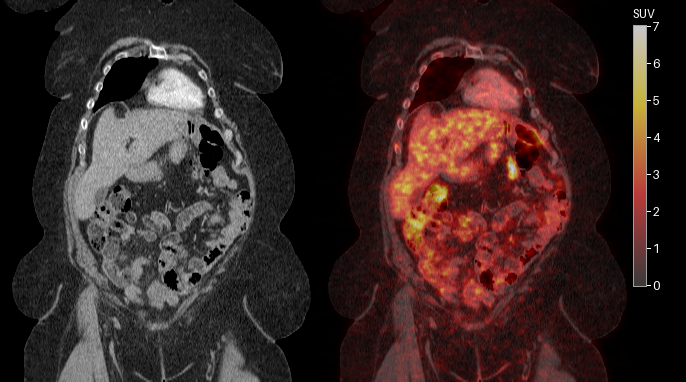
PET/CT with FDG, coronal slice; CT on the left, PET fused with CT on the right.
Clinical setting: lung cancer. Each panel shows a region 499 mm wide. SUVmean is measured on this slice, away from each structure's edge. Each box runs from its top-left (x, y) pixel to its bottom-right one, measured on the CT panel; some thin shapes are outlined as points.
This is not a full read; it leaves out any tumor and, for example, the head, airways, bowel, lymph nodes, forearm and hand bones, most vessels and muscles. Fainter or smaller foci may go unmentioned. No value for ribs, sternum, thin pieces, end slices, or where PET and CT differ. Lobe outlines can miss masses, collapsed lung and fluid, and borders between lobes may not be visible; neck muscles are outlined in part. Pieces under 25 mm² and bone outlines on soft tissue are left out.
The plane lies in the front part of the trunk.
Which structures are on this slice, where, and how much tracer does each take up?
On this slice:
Gallbladder: (94, 187) to (107, 205); SUVmean 2.0
Liver: (74, 107) to (190, 218); SUVmean 3.2
Right middle lobe: (94, 69) to (145, 109); SUVmean 0.6
Right upper lobe: (110, 58) to (156, 72); SUVmean 0.6
Stomach: (169, 118) to (203, 164) and (133, 163) to (162, 179); SUVmean 3.0; in or next to it: peak SUV 5.4 in this picture
Right ventricle: (149, 67) to (203, 109); SUVmean 1.9
Portal and splenic vein: (132, 135) to (135, 138)
Sternum: (150, 45) to (165, 57)
Right ribs: (104, 66) to (109, 74) and (96, 82) to (102, 91) and (87, 99) to (93, 108) and (82, 120) to (86, 128) and (79, 146) to (83, 153)
Left ribs: (200, 71) to (205, 78) and (208, 88) to (213, 94) and (218, 109) to (221, 115)
There is increased uptake outside the named organs at (191, 157) to (199, 177) and (92, 219) to (106, 229) (brightest of these: peak above SUV 7, the top of the scale). Uptake is also increased at (118, 185) to (130, 201) (peak SUV 6.6 in this picture).